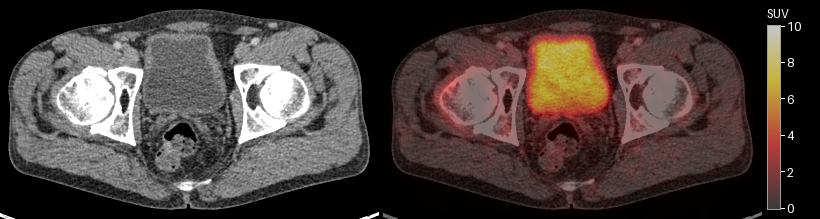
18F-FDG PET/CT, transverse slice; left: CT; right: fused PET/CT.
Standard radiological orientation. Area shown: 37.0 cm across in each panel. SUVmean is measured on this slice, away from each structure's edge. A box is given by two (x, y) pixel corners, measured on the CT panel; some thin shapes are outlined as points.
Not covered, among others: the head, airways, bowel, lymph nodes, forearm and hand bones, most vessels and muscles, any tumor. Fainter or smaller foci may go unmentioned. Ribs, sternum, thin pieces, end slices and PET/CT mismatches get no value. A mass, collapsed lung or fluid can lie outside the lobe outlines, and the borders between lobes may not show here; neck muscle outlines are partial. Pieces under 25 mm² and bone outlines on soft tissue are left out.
The slice passes through the pelvis.
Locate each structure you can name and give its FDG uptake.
Bladder (144, 34)-(223, 112): SUV up to 8.2 here. Left external iliac or femoral artery at (251, 36)-(258, 45). The right external iliac or femoral artery is at (113, 41)-(121, 48). The left external iliac or femoral vein is at (234, 43)-(250, 57). Right external iliac or femoral vein at (122, 46)-(138, 63). Left gluteus maximus (210, 129)-(357, 197): mean SUV 0.6. The right gluteus maximus is at (20, 136)-(163, 197), mean SUV 0.6. Left gluteus medius (310, 67)-(352, 137): mean SUV 0.7. Right gluteus medius (13, 75)-(47, 137): mean SUV 0.6. The left gluteus minimus is at (299, 61)-(326, 126), mean SUV 0.7. The right gluteus minimus is at outline (44, 80) (44, 99) (47, 106) (57, 118) (72, 128) (57, 128) (40, 117) (37, 89). Left iliopsoas muscle, (250, 32)-(306, 63), mean SUV 0.7. Right iliopsoas muscle (67, 36)-(120, 65): mean SUV 0.9. Left pelvic bone around the acetabulum, (234, 63)-(286, 143), mean SUV 1.1. Right pelvic bone around the acetabulum, (87, 66)-(143, 145), mean SUV 1.1. Coccyx or lowest sacrum: (177, 181)-(193, 189). Left femur (260, 70)-(309, 120): mean SUV 0.6. Right femur, (56, 72)-(113, 125), mean SUV 0.9.